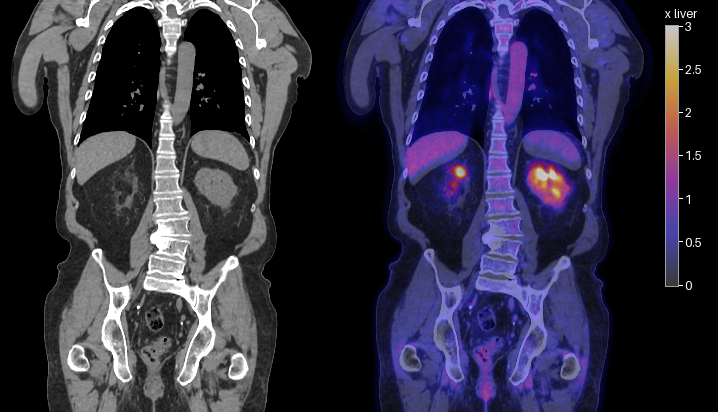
18F-FDG PET/CT, coronal view; left: CT; right: fused PET/CT.
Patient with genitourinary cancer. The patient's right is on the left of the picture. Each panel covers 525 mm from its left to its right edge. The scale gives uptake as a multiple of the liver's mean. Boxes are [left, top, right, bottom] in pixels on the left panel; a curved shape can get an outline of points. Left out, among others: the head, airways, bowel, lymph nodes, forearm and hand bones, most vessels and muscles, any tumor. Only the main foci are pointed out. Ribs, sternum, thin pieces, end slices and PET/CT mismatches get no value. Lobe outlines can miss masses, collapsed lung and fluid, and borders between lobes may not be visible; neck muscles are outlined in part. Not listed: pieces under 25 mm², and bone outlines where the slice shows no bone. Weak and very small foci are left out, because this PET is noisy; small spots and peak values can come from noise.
The plane lies in the back part of the trunk.
| Structure | Location | Uptake |
|---|---|---|
| left kidney | [195, 167, 236, 207] | about 2.2 x liver |
| liver | [77, 130, 135, 184] | here 1.0 times the whole liver's mean |
| lower lobe of the left lung | [190, 59, 248, 140] | about 0.3 x liver |
| lower lobe of the right lung | [79, 62, 159, 146] | about 0.4 x liver |
| upper lobe of the left lung | [184, 13, 241, 77] | about 0.3 x liver |
| upper lobe of the right lung | [96, 13, 159, 83] and [132, 7, 145, 9] | about 0.3 x liver |
| spleen | [190, 130, 248, 169] | about 0.7 x liver |
| aorta | [171, 41, 195, 124] | about 1.1 x liver |
| left gluteus maximus | [213, 387, 242, 411] | about 0.4 x liver |
| right gluteus maximus | [67, 371, 97, 411] and [61, 312, 71, 336] | about 0.3 x liver |
| left gluteus medius | [216, 268, 253, 351] | about 0.4 x liver |
| right gluteus medius | [67, 260, 102, 345] | about 0.4 x liver |
| left gluteus minimus | [216, 325, 226, 346] | - |
| right gluteus minimus | outline 104,299 107,299 107,311 102,320 97,341 85,342 91,335 94,324 101,316 | about 0.5 x liver |
| left psoas muscle | outline 185,195 188,195 189,200 192,202 202,232 203,261 198,272 201,276 206,273 212,273 212,281 207,283 204,283 201,278 196,276 196,268 191,256 191,242 193,241 193,232 190,228 191,211 184,203 | about 0.3 x liver |
| right psoas muscle | [132, 202, 151, 264] | about 0.3 x liver |
| right iliopsoas muscle | [107, 265, 129, 283] | about 0.3 x liver |
| left iliac bone, acetabulum and ischium | outline 230,255 236,258 237,264 225,276 224,281 219,283 209,302 210,326 213,328 214,333 212,348 199,359 193,379 185,385 180,385 179,374 184,367 188,347 199,324 199,318 193,308 196,289 198,286 201,289 210,289 219,278 220,267 | about 0.5 x liver |
| right iliac bone, acetabulum and ischium | outline 97,248 102,249 102,263 107,270 108,281 113,286 127,284 129,290 128,301 119,312 119,322 125,336 127,366 131,375 127,382 122,382 115,373 112,352 104,345 102,339 103,323 108,316 110,293 107,284 104,282 103,270 99,262 92,256 93,249 | about 0.4 x liver |
| sacrum | [142, 276, 196, 307] | about 0.6 x liver |
| left femur | [229, 353, 248, 379] | about 0.2 x liver |
| right femur | [67, 345, 88, 370] | about 0.2 x liver |
| left scapula | outline 225,0 247,9 251,6 252,0 259,0 252,10 252,17 257,25 258,36 265,40 264,47 258,49 256,46 255,23 248,13 | - |
| right scapula | outline 91,0 99,0 97,0 90,7 87,27 78,25 76,22 77,19 86,17 | - |
| vertebrae (parts of 14 levels) | [162, 0, 178, 5] and outline 152,0 156,1 161,6 166,6 165,15 170,20 161,20 161,12 159,9 156,8 and [176, 0, 193, 14] and [162, 22, 180, 34] and [166, 37, 178, 49] and [166, 50, 175, 56] and [167, 110, 171, 118] and [159, 120, 174, 135] and [157, 138, 175, 153] and [155, 157, 174, 172] and [155, 174, 178, 193] and [154, 196, 185, 215] and [156, 217, 189, 237] and [155, 238, 189, 259] and [148, 255, 184, 278] | about 0.7 x liver |
| right ribs | outline 139,0 150,1 153,4 153,8 135,5 131,8 123,9 117,14 120,7 125,6 131,1 and [159, 19, 160, 24] and [106, 21, 112, 28] and [98, 35, 105, 44] and [93, 53, 100, 62] and [89, 72, 96, 81] and [86, 89, 91, 99] and [80, 111, 86, 122] and [74, 133, 79, 143] and [71, 169, 74, 176] | - |
| left ribs | [192, 0, 219, 9] and [182, 19, 185, 24] and [226, 21, 234, 30] and [236, 40, 242, 49] and [239, 57, 245, 65] and [243, 76, 248, 87] and [245, 95, 250, 105] and [245, 114, 250, 124] and [249, 136, 254, 147] and [255, 169, 258, 178] and [251, 204, 254, 210] | - |
Increased uptake in or close to the left kidney lies at [202, 167, 229, 188] and [219, 186, 227, 197]; brightest of these: peak above the display maximum of 3 x liver.
Further areas of uptake in the abdomen or pelvis: [122, 166, 133, 176]; peak above the display maximum of 3 x liver.